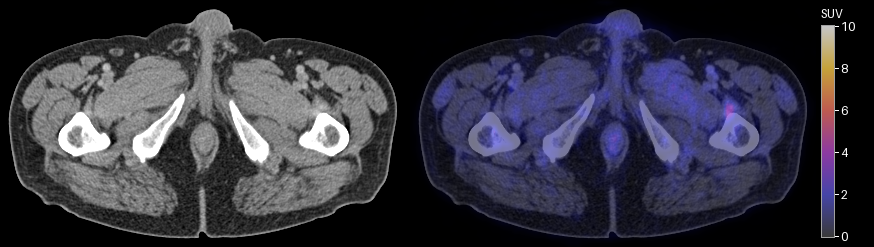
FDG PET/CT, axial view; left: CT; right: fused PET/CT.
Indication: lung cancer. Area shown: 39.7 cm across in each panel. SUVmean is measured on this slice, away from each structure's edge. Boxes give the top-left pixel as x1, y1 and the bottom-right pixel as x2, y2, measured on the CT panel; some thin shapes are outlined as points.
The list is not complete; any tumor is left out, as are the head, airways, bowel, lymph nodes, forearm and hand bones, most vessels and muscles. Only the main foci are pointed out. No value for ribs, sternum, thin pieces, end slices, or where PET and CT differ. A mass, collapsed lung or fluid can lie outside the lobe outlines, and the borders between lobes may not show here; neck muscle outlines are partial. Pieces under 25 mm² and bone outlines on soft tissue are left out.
The slice passes through the pelvis.
Outlined structures:
Left gluteus maximus: x1=236 y1=165 x2=350 y2=212; SUVmean 0.6
Right gluteus maximus: x1=52 y1=164 x2=173 y2=212; SUVmean 0.5
Left inferior pubic (ischiopubic) ramus and ischium: outline 230,101 268,144 268,155 263,162 247,155 243,139 233,122; SUVmean 1.1
Right inferior pubic (ischiopubic) ramus and ischium: outline 180,95 183,95 182,105 166,129 156,154 141,162 134,151 135,136 160,120; SUVmean 1.1
Left femur: x1=299 y1=113 x2=348 y2=155; SUVmean 1.2
Right femur: x1=58 y1=112 x2=109 y2=155; SUVmean 1.2